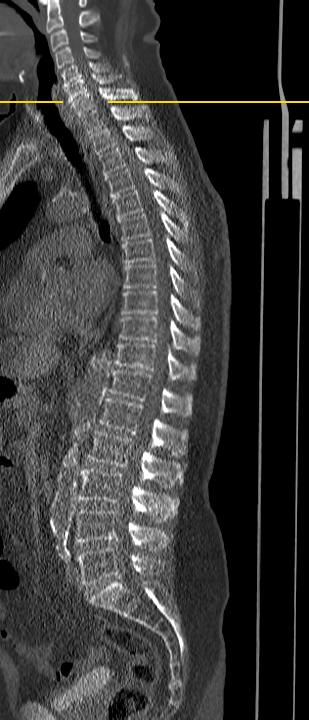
The yellow line on this side view shows where the following axial slice lies.
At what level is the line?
Level: C7.
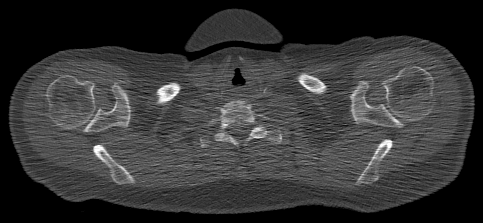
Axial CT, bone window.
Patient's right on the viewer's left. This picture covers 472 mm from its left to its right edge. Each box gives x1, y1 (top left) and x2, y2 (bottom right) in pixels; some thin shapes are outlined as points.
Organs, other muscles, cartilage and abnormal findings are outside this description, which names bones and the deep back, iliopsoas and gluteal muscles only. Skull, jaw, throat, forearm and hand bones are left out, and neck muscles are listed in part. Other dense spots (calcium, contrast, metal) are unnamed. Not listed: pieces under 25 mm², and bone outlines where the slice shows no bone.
Part of C6 at x1=227 y1=101 x2=243 y2=105. C7 vertebra at x1=209 y1=105 x2=268 y2=129 and x1=216 y1=132 x2=238 y2=146 and x1=246 y1=127 x2=264 y2=140. Part of T1 at x1=260 y1=126 x2=281 y2=141. The left clavicle is at x1=296 y1=73 x2=326 y2=95. Right clavicle at x1=155 y1=82 x2=180 y2=106. The left humerus is at x1=382 y1=65 x2=433 y2=122. Right humerus at x1=46 y1=75 x2=96 y2=128. The left scapula is at x1=350 y1=81 x2=404 y2=127 and x1=356 y1=138 x2=393 y2=184. Right scapula at x1=81 y1=83 x2=131 y2=132 and outline 101,142 133,176 134,183 113,180 108,168 92,151. Left deep back muscles (part): x1=248 y1=141 x2=281 y2=172. The right deep back muscles (part) are at x1=202 y1=144 x2=233 y2=172.